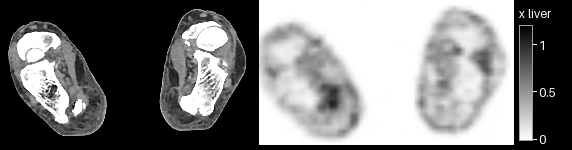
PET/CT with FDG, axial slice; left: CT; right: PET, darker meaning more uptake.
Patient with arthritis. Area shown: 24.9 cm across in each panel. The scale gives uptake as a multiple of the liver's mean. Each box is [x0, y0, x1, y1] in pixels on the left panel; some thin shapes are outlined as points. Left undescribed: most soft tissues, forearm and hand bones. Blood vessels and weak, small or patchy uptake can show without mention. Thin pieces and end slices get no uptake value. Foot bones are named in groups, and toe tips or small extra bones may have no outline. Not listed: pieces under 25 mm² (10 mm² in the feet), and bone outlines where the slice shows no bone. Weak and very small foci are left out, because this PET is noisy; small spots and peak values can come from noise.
Ankle or foot level.
Outlined structures:
Left tarsal bones: [179, 21, 231, 115]; mean uptake 0.2 times the liver's
Right tarsal bones: [17, 31, 86, 123]; mean uptake 0.2 times the liver's